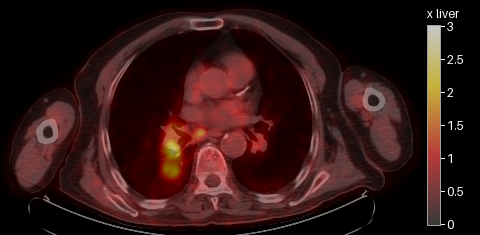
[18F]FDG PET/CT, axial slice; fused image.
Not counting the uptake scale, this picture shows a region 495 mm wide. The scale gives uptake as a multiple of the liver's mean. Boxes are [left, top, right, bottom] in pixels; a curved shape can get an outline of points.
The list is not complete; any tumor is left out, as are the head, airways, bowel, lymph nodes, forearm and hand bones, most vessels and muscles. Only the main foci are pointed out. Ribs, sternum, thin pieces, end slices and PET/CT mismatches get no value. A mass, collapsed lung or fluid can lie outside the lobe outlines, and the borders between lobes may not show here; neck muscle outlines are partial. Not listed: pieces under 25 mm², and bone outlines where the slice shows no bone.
Chest.
Anatomy and uptake:
- Left lower lobe: [233, 144, 303, 191]; mean uptake 0.3 times the liver's
- Right lower lobe: [114, 139, 194, 197]; mean uptake 0.4 times the liver's
- Right middle lobe: [110, 61, 190, 149]; mean uptake 0.3 times the liver's
- Left upper lobe: [232, 30, 310, 157]; mean uptake 0.2 times the liver's
- Right upper lobe: [119, 31, 217, 85]; mean uptake 0.1 times the liver's
- Left atrium: [200, 102, 235, 125]; mean uptake 0.7 times the liver's
- Right atrium: [183, 65, 199, 98]; mean uptake 0.6 times the liver's
- Aorta: [200, 68, 228, 97] and [220, 131, 245, 157]; mean uptake 0.7 times the liver's
- Junction of the right ventricular outflow tract and the main pulmonary artery: [224, 54, 251, 88]; mean uptake 0.6 times the liver's
- Pulmonary artery: [260, 141, 265, 147]
- Left deep back muscles: [219, 196, 246, 210]; mean uptake 0.4 times the liver's
- Right deep back muscles: [182, 196, 211, 212]; mean uptake 0.5 times the liver's
- Left humerus: [363, 88, 384, 110]
- Right humerus: [36, 118, 57, 143]; mean uptake 0.2 times the liver's
- Left scapula: outline 322,170 328,174 328,177 303,199 295,204 290,204 301,199 306,194 315,177
- Right scapula: outline 105,188 119,196 137,214 133,215 114,204 107,196
- Sternum: [191, 18, 223, 30]
- Vertebrae (parts of two levels): [187, 146, 239, 200] and [211, 197, 217, 207]; mean uptake 0.9 times the liver's
- Right ribs: [109, 60, 130, 97] and [102, 131, 109, 156] and [112, 171, 127, 192] and [141, 200, 165, 208]
- Left ribs: [303, 79, 316, 115] and [310, 135, 317, 157] and [295, 168, 308, 187] and [256, 194, 280, 202]
Increased uptake in the right lung field, in or next to the right lower lobe covers [162, 124, 181, 178] (peak uptake 2.6 times the liver's mean).